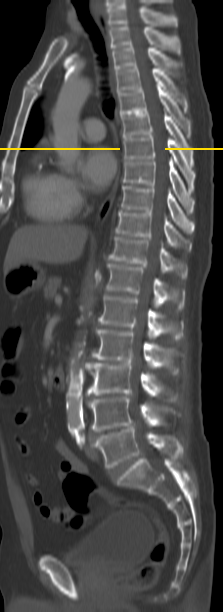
The yellow line on this side view shows where the following axial slice lies.
The slice is at T7.
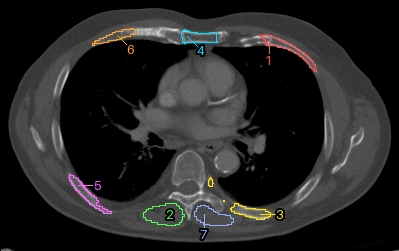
Transverse CT slice, bone window.
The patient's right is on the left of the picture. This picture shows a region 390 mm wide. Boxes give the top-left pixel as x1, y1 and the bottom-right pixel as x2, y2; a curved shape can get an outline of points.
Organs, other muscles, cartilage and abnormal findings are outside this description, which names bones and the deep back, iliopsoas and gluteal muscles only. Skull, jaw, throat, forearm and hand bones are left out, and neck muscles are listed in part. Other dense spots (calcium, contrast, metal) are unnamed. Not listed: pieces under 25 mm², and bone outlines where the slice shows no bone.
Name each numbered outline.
1: left 4th rib
2: right deep back muscles
3: left 7th rib
4: sternum
5: right 7th rib
6: right 4th rib
7: left deep back muscles
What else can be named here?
Part of T6: x1=185 y1=206 x2=191 y2=217
T7 vertebra: x1=168 y1=151 x2=222 y2=211
Left 5th rib: x1=325 y1=114 x2=333 y2=159
Left 6th rib: x1=293 y1=175 x2=319 y2=204
Right 5th rib: x1=54 y1=64 x2=68 y2=96
Right 6th rib: x1=52 y1=121 x2=62 y2=159
Left scapula: outline 360,128 364,132 363,138 351,149 345,163 333,172 333,168 344,158 349,148 351,136
Right scapula: x1=31 y1=128 x2=43 y2=149